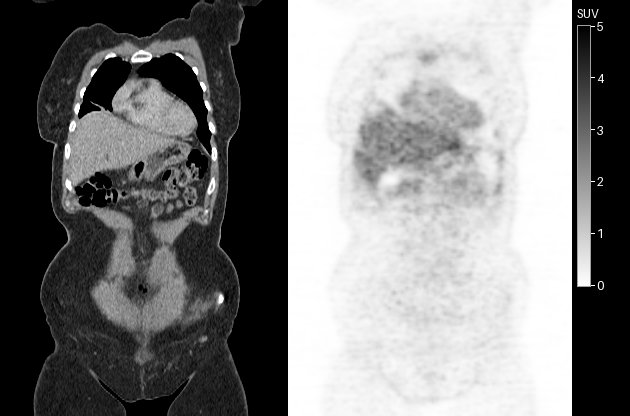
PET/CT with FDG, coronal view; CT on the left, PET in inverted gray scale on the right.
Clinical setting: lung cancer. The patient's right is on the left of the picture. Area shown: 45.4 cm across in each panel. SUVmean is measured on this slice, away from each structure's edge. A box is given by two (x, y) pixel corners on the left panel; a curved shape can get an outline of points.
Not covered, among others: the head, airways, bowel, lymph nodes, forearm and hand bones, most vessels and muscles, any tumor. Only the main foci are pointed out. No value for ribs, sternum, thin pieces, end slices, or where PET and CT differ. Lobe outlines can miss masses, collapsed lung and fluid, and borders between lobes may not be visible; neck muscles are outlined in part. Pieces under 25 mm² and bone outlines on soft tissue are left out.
The plane lies in the front part of the trunk.
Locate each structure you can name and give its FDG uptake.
Outlined structures:
Liver: (70, 111)-(174, 185); SUVmean 2.2
Left lower lobe: (208, 148)-(210, 151)
Right middle lobe: (79, 90)-(116, 117); SUVmean 0.6
Left upper lobe: outline (166, 54) (176, 56) (191, 69) (201, 90) (201, 100) (205, 109) (205, 125) (210, 133) (207, 149) (197, 136) (196, 131) (199, 122) (188, 103) (167, 89) (165, 85) (162, 85) (158, 78) (141, 76) (138, 72) (141, 67) (151, 60) (155, 58) (158, 60); SUVmean 0.4
Right upper lobe: (86, 58)-(130, 91); SUVmean 0.3
Stomach: (129, 142)-(190, 181); SUVmean 1.7
Myocardium: (161, 99)-(196, 136); SUVmean 1.7
Right atrium: (114, 88)-(126, 111); SUVmean 1.8
Left ventricle: (170, 107)-(191, 132); SUVmean 1.8
Right ventricle: (126, 84)-(172, 136); SUVmean 1.6
Left ilium: (219, 296)-(222, 301)
Sternum: (131, 51)-(150, 61)
Right ribs: (105, 54)-(114, 59) and (91, 69)-(95, 76) and (81, 88)-(85, 96) and (75, 105)-(79, 113) and (70, 122)-(74, 130) and (65, 144)-(69, 158) and (65, 180)-(70, 188)
Left ribs: (176, 52)-(182, 59) and (192, 67)-(196, 74) and (200, 82)-(205, 91) and (205, 101)-(208, 110) and (208, 124)-(213, 132) and (211, 148)-(216, 160) and (208, 180)-(213, 192)